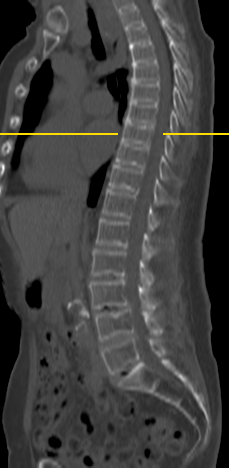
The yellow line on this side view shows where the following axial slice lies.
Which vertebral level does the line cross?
Level: T9.
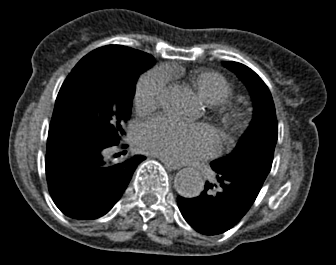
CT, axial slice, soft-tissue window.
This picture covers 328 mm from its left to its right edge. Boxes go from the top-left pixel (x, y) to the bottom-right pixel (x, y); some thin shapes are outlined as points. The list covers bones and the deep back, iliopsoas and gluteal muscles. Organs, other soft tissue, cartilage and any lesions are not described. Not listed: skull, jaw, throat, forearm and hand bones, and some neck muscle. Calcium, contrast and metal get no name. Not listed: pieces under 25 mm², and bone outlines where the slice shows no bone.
Part of T8 at (140, 210) to (154, 220). The T9 vertebra is at (120, 161) to (173, 220). Left 4th rib at (231, 53) to (271, 89). The left 5th rib is at (278, 123) to (282, 143). Left 6th rib at (271, 156) to (279, 175). Left 7th rib at (254, 186) to (267, 206). Left 8th rib at (218, 224) to (239, 240). Left 9th rib: (168, 195) to (190, 229). The right 4th rib is at (100, 38) to (122, 45). The right 5th rib is at (52, 78) to (62, 100). The right 6th rib is at (41, 119) to (48, 142). The right 7th rib is at (38, 152) to (45, 177). Right 8th rib at (46, 195) to (66, 222). Right 9th rib at (100, 201) to (122, 220). The sternum is at (160, 44) to (197, 59). Left scapula: (269, 183) to (290, 207). Left deep back muscles: (151, 216) to (182, 239). The right deep back muscles are at (115, 212) to (140, 231).